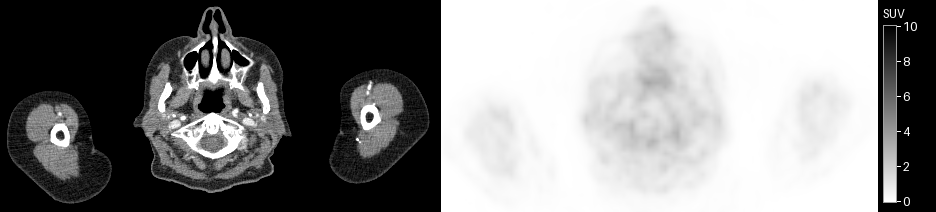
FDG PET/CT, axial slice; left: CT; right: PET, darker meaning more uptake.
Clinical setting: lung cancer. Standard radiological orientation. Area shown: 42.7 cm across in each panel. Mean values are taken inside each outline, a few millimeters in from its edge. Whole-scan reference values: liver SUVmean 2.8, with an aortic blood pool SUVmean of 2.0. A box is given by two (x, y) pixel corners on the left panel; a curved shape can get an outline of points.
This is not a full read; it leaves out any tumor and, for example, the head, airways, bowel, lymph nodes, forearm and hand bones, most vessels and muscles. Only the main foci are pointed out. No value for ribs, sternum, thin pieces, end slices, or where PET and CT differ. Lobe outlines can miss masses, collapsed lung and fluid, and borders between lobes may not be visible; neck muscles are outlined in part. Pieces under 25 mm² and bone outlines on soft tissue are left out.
Level of the upper cervical spine.
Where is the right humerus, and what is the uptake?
At (51, 124)-(69, 147); SUVmean 0.8.
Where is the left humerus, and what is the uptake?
At (360, 104)-(379, 130); SUVmean 0.8.
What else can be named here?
Cervical vertebrae (parts of two levels): outline (208, 114) (219, 115) (243, 126) (236, 149) (218, 157) (200, 153) (201, 149) (216, 154) (230, 144) (215, 119) (204, 123) (203, 133) (192, 145) (173, 134) and (207, 122)-(218, 133); SUVmean 2.1